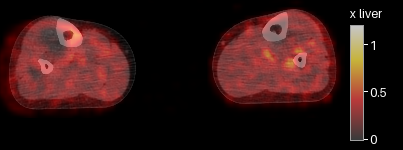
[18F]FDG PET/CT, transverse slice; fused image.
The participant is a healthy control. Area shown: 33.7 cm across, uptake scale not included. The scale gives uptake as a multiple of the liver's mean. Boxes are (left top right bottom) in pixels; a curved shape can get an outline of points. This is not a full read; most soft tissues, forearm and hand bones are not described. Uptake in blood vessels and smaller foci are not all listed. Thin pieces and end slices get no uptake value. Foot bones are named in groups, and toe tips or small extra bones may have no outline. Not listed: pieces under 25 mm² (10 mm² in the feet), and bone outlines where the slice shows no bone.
The slice passes through the lower legs.
Left fibula: (293 52 306 67). The right fibula is at (38 59 52 74). The left tibia is at (262 12 288 42), about 0.1 x liver. Right tibia, (56 18 82 47), about 0.4 x liver.